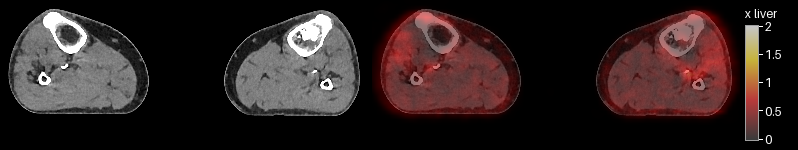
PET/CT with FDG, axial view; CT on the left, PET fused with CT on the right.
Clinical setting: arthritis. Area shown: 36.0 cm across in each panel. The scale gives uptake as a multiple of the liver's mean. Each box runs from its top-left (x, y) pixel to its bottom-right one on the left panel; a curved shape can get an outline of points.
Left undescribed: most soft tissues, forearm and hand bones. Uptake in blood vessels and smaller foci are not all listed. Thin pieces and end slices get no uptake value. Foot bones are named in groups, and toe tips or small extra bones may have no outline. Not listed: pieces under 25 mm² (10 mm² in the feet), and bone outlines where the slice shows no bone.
Lower legs.
The left fibula is at (321, 78) to (332, 88). The right fibula is at (38, 72) to (50, 84). The left tibia is at (289, 14) to (332, 56), mean uptake 0.2 times the liver's. The right tibia is at (43, 11) to (86, 53), mean uptake 0.2 times the liver's.